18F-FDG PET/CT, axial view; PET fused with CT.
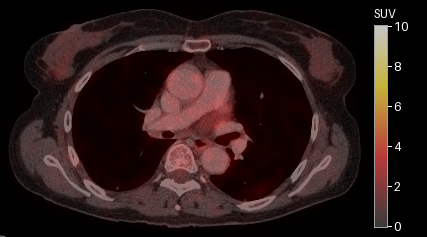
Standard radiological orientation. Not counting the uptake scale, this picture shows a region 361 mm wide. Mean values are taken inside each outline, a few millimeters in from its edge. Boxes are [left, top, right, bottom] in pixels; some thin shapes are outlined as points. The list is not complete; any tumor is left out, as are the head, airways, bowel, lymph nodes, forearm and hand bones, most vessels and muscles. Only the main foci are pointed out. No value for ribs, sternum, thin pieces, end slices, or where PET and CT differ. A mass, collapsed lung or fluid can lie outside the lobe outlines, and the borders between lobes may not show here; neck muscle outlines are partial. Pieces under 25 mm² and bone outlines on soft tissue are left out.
Chest.
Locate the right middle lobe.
At [79, 95, 132, 127].
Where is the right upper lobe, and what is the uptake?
At [71, 51, 192, 148]; SUVmean 0.4.
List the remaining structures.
Left ribs: [279, 57, 301, 79] and [311, 114, 317, 141] and [291, 160, 306, 181] and [239, 195, 273, 210]
Left lower lobe: [211, 152, 284, 199]; SUVmean 0.7
Sternum: [184, 40, 210, 51]
Pulmonary artery: outline 210,69 221,69 229,74 229,88 223,102 196,117 186,127 151,130 150,123 154,118 180,111 201,96 205,72 and [236, 140, 246, 151]; SUVmean 1.6
Left deep back muscles: [184, 191, 220, 210]; SUVmean 0.8
Aorta: [168, 68, 201, 99] and [201, 146, 229, 173]; SUVmean 1.6
Right scapula: [44, 155, 89, 194]
Vertebra: [165, 145, 196, 171] and [161, 179, 200, 194]; SUVmean 1.8
Right lower lobe: [76, 134, 172, 190]; SUVmean 0.5
Right deep back muscles: [142, 188, 175, 208]; SUVmean 0.7
Right ribs: [136, 46, 143, 50] and [76, 72, 90, 90] and [65, 111, 70, 131] and [68, 146, 76, 165] and [84, 180, 112, 201]
Left upper lobe: [207, 48, 310, 178]; SUVmean 0.5
Left scapula: [290, 156, 330, 194]